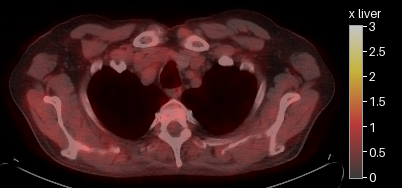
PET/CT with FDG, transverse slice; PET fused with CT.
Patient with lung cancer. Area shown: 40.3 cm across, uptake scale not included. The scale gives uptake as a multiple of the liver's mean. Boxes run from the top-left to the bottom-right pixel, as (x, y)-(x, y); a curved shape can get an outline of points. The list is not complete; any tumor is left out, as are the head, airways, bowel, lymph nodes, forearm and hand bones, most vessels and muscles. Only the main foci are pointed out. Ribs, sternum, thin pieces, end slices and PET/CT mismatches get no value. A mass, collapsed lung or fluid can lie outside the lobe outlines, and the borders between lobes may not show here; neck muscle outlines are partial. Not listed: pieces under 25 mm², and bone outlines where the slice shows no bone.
Lower neck and top of the chest.
[{"structure": "left upper lobe", "location": "(183, 65)-(255, 133)", "uptake": "mean uptake 0.2 times the liver's"}, {"structure": "right upper lobe", "location": "(88, 68)-(165, 137)", "uptake": "mean uptake 0.2 times the liver's"}, {"structure": "left thyroid lobe", "location": "(169, 49)-(189, 69)"}, {"structure": "right thyroid lobe", "location": "(153, 49)-(169, 61)"}, {"structure": "left deep back muscles", "location": "(182, 138)-(205, 160)", "uptake": "mean uptake 0.5 times the liver's"}, {"structure": "right deep back muscles", "location": "(145, 140)-(172, 161)", "uptake": "mean uptake 0.5 times the liver's"}, {"structure": "left clavicle", "location": "(186, 36)-(209, 51)", "uptake": "mean uptake 0.5 times the liver's"}, {"structure": "right clavicle", "location": "(133, 32)-(157, 47)", "uptake": "mean uptake 0.4 times the liver's"}, {"structure": "left scapula", "location": "outline (289, 91) (298, 93) (299, 98) (284, 111) (277, 134) (277, 141) (283, 145) (281, 151) (272, 153) (271, 139) (263, 133) (261, 137) (250, 137) (230, 148) (244, 137) (268, 127) (275, 119) (281, 97)", "uptake": "mean uptake 0.5 times the liver's"}, {"structure": "right scapula", "location": "outline (47, 95) (59, 98) (64, 125) (75, 138) (90, 147) (108, 151) (114, 146) (119, 148) (118, 151) (101, 155) (96, 151) (78, 149) (74, 157) (62, 154) (67, 139) (58, 122) (56, 109) (44, 100)"}, {"structure": "vertebrae (parts of three levels)", "location": "(160, 100)-(186, 115) and outline (170, 116) (183, 116) (186, 124) (184, 127) (177, 120) (170, 120) (165, 127) (165, 132) (170, 137) (180, 137) (185, 129) (190, 133) (179, 146) (179, 166) (172, 146) (156, 134) (161, 126) (161, 119) and (195, 141)-(205, 147)"}, {"structure": "right ribs", "location": "(110, 61)-(125, 73) and (91, 62)-(100, 74) and (84, 98)-(102, 129) and (152, 113)-(159, 126)"}, {"structure": "left ribs", "location": "(219, 55)-(232, 66) and (242, 60)-(253, 72) and (254, 85)-(263, 110) and (187, 111)-(194, 122) and (208, 141)-(222, 144)"}]